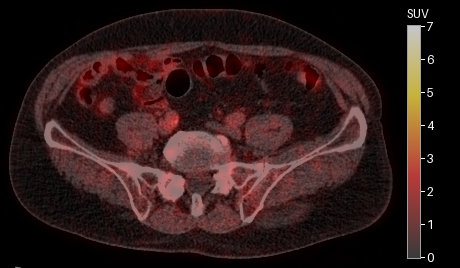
18F-FDG PET/CT, axial view; fused image.
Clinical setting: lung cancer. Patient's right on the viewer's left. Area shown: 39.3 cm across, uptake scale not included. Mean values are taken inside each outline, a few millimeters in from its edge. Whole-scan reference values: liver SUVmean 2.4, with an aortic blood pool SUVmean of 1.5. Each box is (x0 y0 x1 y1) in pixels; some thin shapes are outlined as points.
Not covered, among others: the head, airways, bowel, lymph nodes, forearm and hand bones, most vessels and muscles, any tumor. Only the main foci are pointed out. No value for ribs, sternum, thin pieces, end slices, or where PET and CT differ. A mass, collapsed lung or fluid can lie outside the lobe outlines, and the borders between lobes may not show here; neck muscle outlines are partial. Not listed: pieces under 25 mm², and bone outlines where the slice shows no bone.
Pelvic level.
| Structure | Location | Uptake |
|---|---|---|
| left iliac artery | (227 112 245 124) | - |
| right iliac artery | (166 111 177 124) | - |
| left iliac vein | (221 125 241 138) and (209 122 218 128) | - |
| right iliac vein | (158 120 172 134) | - |
| left deep back muscles | (204 200 237 231) | SUVmean about 0.8 |
| right deep back muscles | (152 200 191 231) | SUVmean about 0.9 |
| left gluteus maximus | (264 203 309 224) | SUVmean about 0.5 |
| right gluteus maximus | (121 214 128 218) | - |
| left gluteus medius | (270 149 360 204) | SUVmean about 0.7 |
| right gluteus medius | (49 149 126 204) | SUVmean about 0.7 |
| left psoas | (244 114 289 148) | SUVmean about 0.8 |
| left iliacus | outline 341,119 334,136 322,145 285,161 270,159 296,143 328,131 | SUVmean about 0.6 |
| right psoas | (118 114 155 147) | SUVmean about 0.9 |
| right iliacus | (102 152 120 159) | - |
| left ilium | outline 353,105 358,106 365,117 362,144 349,150 316,154 296,165 269,189 254,218 242,222 239,202 266,163 292,162 322,146 343,127 | SUVmean about 0.9 |
| right ilium | outline 52,119 79,145 102,159 132,163 140,191 151,202 145,219 138,218 124,185 111,170 83,154 52,147 45,141 45,125 | SUVmean about 0.9 |
| sacrum | (206 160 263 188) and (133 163 183 191) | SUVmean about 1.1 |
| vertebra | (166 133 217 161) and (213 183 228 193) and (164 189 181 199) and (192 194 203 215) | - |